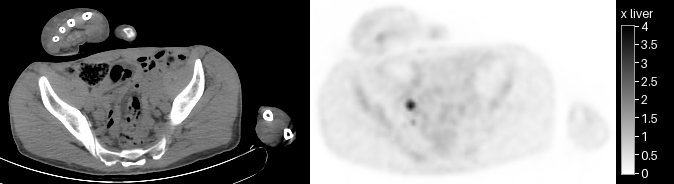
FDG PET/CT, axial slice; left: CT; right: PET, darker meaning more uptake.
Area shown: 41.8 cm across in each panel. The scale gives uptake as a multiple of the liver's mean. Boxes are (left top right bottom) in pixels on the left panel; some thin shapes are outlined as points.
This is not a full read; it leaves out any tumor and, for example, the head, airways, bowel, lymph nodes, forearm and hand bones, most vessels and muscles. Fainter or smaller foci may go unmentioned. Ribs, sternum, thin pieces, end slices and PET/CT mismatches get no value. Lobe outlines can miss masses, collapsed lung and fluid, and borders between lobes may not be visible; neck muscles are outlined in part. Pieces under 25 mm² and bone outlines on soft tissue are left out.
Pelvic level.
[{"structure": "left iliac artery", "location": "(159 84 163 90)"}, {"structure": "right iliac artery", "location": "(89 94 91 98)"}, {"structure": "left iliac vein", "location": "(151 89 166 108)", "uptake": "about 0.8 x liver"}, {"structure": "right iliac vein", "location": "(84 99 93 109)"}, {"structure": "left gluteus maximus", "location": "(164 115 231 161)", "uptake": "about 0.3 x liver"}, {"structure": "right gluteus maximus", "location": "(25 138 103 169)", "uptake": "about 0.3 x liver"}, {"structure": "left gluteus medius", "location": "(189 59 236 126)", "uptake": "about 0.3 x liver"}, {"structure": "right gluteus medius", "location": "outline 20,82 23,82 25,86 27,107 45,123 68,134 70,139 55,136 24,139 21,136 15,126 12,113 14,89", "uptake": "about 0.3 x liver"}, {"structure": "left gluteus minimus", "location": "(194 60 218 110)", "uptake": "about 0.3 x liver"}, {"structure": "right gluteus minimus", "location": "outline 30,77 35,81 41,103 60,122 61,126 41,117 29,104 27,80", "uptake": "about 0.4 x liver"}, {"structure": "left iliopsoas muscle", "location": "(161 49 200 95)", "uptake": "about 0.3 x liver"}, {"structure": "right iliopsoas muscle", "location": "(39 67 87 107)", "uptake": "about 0.5 x liver"}, {"structure": "left iliac bone", "location": "(171 60 203 124)", "uptake": "about 0.7 x liver"}, {"structure": "right iliac bone", "location": "outline 41,77 46,79 53,92 62,101 84,117 93,138 93,151 90,151 45,106 39,85", "uptake": "about 0.9 x liver"}, {"structure": "sacrum", "location": "(95 139 165 166)", "uptake": "about 0.7 x liver"}]
There is increased uptake outside the named organs at (96 100 104 109) (up to 3.8 x liver).